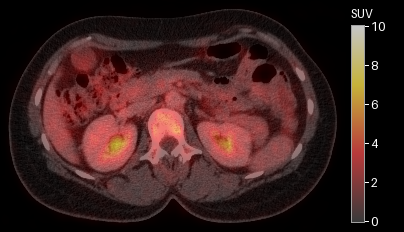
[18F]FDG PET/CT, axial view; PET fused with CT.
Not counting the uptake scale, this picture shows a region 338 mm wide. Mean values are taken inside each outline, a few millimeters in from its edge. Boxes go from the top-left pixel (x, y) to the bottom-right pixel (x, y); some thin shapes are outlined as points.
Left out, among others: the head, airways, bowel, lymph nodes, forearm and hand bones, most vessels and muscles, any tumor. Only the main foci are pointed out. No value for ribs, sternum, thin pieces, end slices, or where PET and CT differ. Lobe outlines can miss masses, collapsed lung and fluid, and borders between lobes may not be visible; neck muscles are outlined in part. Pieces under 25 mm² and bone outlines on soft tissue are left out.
Abdomen.
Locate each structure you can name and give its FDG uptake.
Left adrenal gland: (195, 108) to (208, 118). Gallbladder (72, 49) to (95, 70): SUVmean 2.2. Left kidney (196, 122) to (251, 165): SUVmean 3.1. Right kidney, (82, 115) to (137, 171), SUVmean 3.2. Liver (42, 71) to (78, 162): SUVmean 2.3. The pancreas is at (124, 69) to (205, 99) and outline (218, 111) (226, 112) (229, 117) (239, 114) (260, 117) (265, 120) (268, 133) (262, 142) (256, 142) (255, 134) (245, 125) (216, 118), SUVmean 2.1. Spleen, (250, 135) to (292, 170), SUVmean 1.7. Aorta at (166, 91) to (182, 107). The inferior vena cava is at (129, 97) to (149, 113). Left deep back muscles (178, 157) to (234, 199): SUVmean 0.8. Right deep back muscles, (110, 165) to (168, 202), SUVmean 0.7. Left psoas: (187, 125) to (195, 141). The right psoas is at (139, 132) to (148, 148). Vertebra, (141, 109) to (200, 162), SUVmean 3.9. The right ribs are at (35, 89) to (40, 104) and (42, 134) to (48, 148) and (76, 171) to (92, 178). Left ribs at (296, 68) to (303, 79) and (309, 100) to (312, 113) and (292, 143) to (300, 158) and (246, 172) to (262, 178).
Increased uptake in or close to the left kidney lies at (215, 133) to (232, 152); peak SUV 6.1 in this picture. Increased uptake in or close to the right kidney lies at (103, 135) to (129, 157); peak SUV 6.9 in this picture.